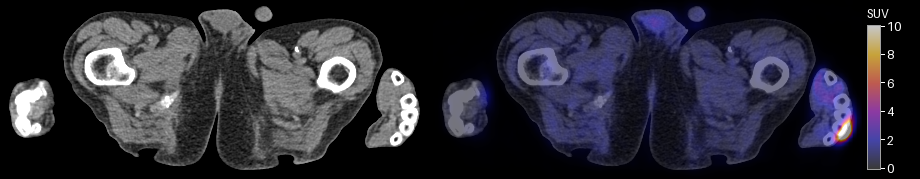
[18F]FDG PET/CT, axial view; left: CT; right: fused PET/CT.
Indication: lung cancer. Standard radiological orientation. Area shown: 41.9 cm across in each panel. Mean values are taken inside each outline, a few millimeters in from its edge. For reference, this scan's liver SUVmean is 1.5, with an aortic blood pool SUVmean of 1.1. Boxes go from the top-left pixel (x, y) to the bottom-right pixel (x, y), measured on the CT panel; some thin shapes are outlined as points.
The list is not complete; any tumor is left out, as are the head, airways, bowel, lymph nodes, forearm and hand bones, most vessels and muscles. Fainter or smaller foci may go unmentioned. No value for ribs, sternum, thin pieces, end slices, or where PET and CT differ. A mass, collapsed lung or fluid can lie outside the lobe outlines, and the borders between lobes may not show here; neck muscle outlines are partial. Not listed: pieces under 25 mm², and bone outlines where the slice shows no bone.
The slice passes through the pelvis.
The left gluteus maximus is at (277, 102) to (337, 148), SUVmean 0.7. Right gluteus maximus, (104, 98) to (169, 143), SUVmean 0.9. Right ischium: (161, 93) to (176, 107). Left femur (318, 56) to (355, 91): SUVmean 0.7. Right femur, (85, 47) to (134, 84), SUVmean 0.8.
A focus of increased uptake lies in or next to an elbow, forearm or hand, at (401, 116) to (420, 142); peak above SUV 10, the top of the scale.